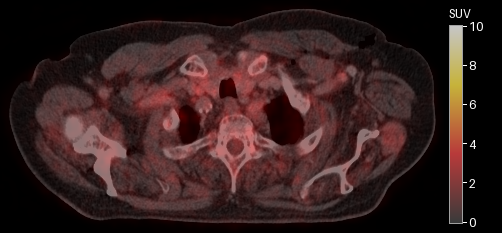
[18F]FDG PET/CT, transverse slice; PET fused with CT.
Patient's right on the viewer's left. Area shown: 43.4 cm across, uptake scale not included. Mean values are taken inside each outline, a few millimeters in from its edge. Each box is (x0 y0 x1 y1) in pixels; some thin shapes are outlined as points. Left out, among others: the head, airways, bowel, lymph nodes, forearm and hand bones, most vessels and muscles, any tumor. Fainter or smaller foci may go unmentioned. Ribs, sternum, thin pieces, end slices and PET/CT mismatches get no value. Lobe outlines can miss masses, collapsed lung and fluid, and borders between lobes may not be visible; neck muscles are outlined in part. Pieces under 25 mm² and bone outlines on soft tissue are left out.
Level of the thoracic inlet.
Anatomy and uptake:
- Left upper lobe: (268 99 301 142)
- Right upper lobe: (182 109 198 139)
- Left thyroid lobe: (226 70 254 94); SUVmean 2.1
- Right thyroid lobe: (202 70 225 98)
- Left deep back muscles: (240 160 274 192); SUVmean 1.0
- Right deep back muscles: (194 159 228 190); SUVmean 0.9
- Left clavicle: (248 55 267 74); SUVmean 2.1
- Right clavicle: (181 55 207 76); SUVmean 1.4
- Right humerus: (64 117 84 141)
- Left scapula: outline 363,129 376,130 378,134 363,142 358,157 346,170 345,179 351,190 342,193 339,177 328,173 314,179 307,194 304,193 302,186 315,175 326,168 343,165 355,155 358,134
- Right scapula: (73 125 126 196) and (157 179 168 193); SUVmean 1.3
- Sternum: (239 51 250 61)
- Vertebrae (parts of two levels): (220 114 251 132) and outline 220,131 251,133 254,148 268,153 242,163 234,177 233,192 226,163 218,156 206,153 217,144; SUVmean 1.9
- Right ribs: (163 111 178 130) and outline 210,136 213,137 209,142 194,152 189,152 184,158 172,158 163,150 188,145
- Left ribs: outline 282,76 287,77 291,87 298,91 303,99 308,100 308,108 304,115 289,101 and (297 128 321 153) and (255 134 282 150)